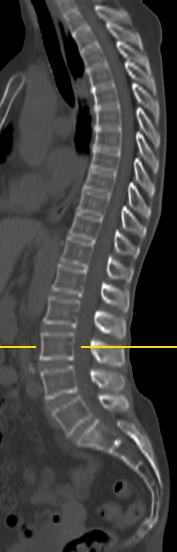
Sagittal CT along the spine; the yellow line, broken over the vertebra, marks the level of the next picture.
The line runs through the body of L3.
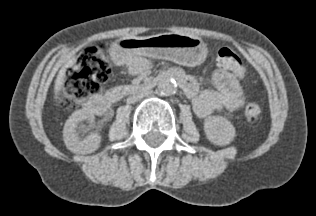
Axial CT, soft-tissue window.
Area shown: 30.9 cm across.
Body composition at L3:
Subcutaneous fat: 133 cm²
Visceral fat: 69 cm²
Skeletal muscle: 96 cm², mean density 19 HU